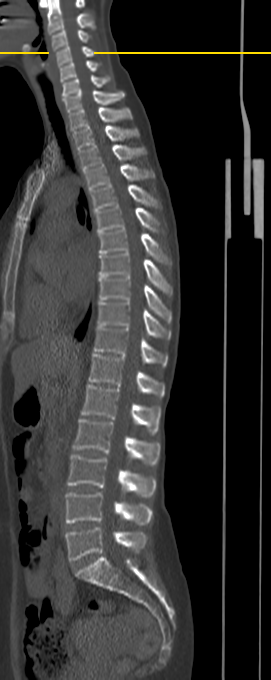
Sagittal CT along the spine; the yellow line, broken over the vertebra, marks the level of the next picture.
The line runs through the body of C4.
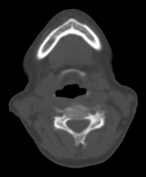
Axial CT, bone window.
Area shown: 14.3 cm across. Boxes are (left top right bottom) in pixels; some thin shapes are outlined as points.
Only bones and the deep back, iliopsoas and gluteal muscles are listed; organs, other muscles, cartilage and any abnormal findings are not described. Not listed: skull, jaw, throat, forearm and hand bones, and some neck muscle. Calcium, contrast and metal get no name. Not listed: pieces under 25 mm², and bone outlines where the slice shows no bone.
Anatomy:
C4 vertebra: (53 104 104 146)